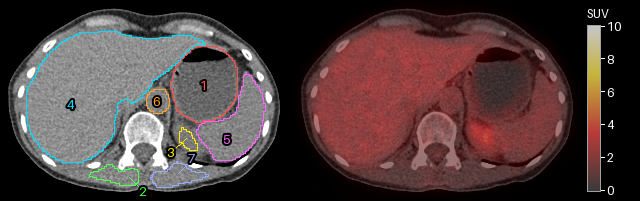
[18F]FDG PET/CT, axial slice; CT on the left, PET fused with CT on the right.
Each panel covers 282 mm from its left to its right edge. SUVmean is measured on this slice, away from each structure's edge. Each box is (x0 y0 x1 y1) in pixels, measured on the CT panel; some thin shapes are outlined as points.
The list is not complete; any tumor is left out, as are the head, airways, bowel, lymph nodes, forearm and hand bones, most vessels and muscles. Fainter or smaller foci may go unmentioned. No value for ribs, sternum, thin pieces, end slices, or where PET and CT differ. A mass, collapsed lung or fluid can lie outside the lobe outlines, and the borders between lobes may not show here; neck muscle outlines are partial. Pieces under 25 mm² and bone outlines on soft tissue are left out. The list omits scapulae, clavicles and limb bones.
The slice passes through the abdomen.
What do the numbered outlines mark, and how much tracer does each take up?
1: stomach with its contents, mean SUV 0.8
2: right paraspinal muscles, mean SUV 0.9
3: left kidney, mean SUV 3.1
4: liver, mean SUV 2.3
5: spleen, mean SUV 1.8
6: aorta, mean SUV 1.8
7: left paraspinal muscles, mean SUV 0.8
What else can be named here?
Right adrenal: (115 112 120 133)
IVC: (118 100 129 111)
Vertebra: (119 113 167 168); mean SUV 1.4
Right ribs: (44 40 55 51) and (27 67 34 76) and (18 86 23 96) and (21 115 25 131) and (42 155 54 165) and (87 163 98 167)
Left ribs: (243 49 251 59) and (256 72 262 79) and (266 92 271 100) and (263 120 268 134) and (235 155 248 165) and (189 163 202 167)
On PET there is increased uptake at (191 133 194 140), in or next to the left kidney (SUV up to 4.4 here).